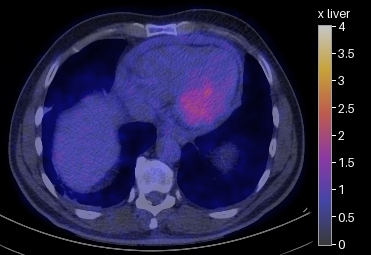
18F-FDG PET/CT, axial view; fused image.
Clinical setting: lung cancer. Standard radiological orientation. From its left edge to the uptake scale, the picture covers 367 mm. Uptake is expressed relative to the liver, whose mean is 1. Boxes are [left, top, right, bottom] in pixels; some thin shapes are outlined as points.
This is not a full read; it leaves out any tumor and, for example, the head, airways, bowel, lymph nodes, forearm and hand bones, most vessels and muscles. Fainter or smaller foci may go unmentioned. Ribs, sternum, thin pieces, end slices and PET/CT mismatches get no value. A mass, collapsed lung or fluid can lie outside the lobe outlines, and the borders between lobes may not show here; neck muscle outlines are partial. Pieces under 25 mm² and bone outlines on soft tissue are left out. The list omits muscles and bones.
Level of the lung bases and upper abdomen.
Anatomy and uptake:
Liver: [55, 99, 119, 189]; mean uptake on this slice 0.8 times the whole liver's mean
Left lower lobe: [177, 108, 273, 207]; mean uptake 0.4 times the liver's
Right lower lobe: outline 135,122 150,124 155,139 134,159 133,181 127,193 110,205 103,205 105,199 99,204 79,201 108,189 120,177 125,158 121,130 and [42, 112, 56, 181] and [56, 187, 62, 192]; mean uptake 0.4 times the liver's
Right middle lobe: [44, 40, 124, 111]; mean uptake 0.3 times the liver's
Left upper lobe: [240, 55, 271, 112]; mean uptake 0.2 times the liver's
Myocardium: outline 213,49 228,50 236,56 239,80 225,118 215,126 201,130 182,122 174,114 171,100 194,61; mean uptake 1.0 times the liver's
Right atrium: [116, 76, 160, 109]
Left ventricle: [184, 55, 232, 117]; mean uptake 1.2 times the liver's
Right ventricle: [136, 45, 209, 99]; mean uptake 0.7 times the liver's
Aorta: [156, 136, 180, 162]; mean uptake 0.8 times the liver's
Inferior vena cava: [129, 106, 153, 121]